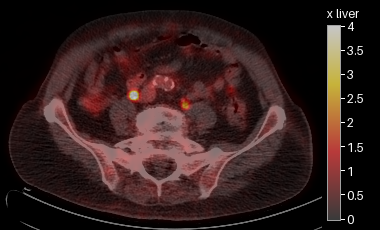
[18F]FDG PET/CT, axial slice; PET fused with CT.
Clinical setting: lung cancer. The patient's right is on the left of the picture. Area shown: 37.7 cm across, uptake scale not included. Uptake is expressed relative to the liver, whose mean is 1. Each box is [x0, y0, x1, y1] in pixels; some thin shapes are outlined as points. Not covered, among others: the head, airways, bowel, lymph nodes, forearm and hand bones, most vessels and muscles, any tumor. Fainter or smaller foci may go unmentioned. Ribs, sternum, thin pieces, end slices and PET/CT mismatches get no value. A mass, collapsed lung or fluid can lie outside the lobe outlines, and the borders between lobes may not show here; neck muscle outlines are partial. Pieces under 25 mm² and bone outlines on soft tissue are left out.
Pelvic level.
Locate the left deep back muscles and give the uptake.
At [163, 182, 195, 203]; mean uptake 0.4 times the liver's.
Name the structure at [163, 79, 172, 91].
Left common iliac artery.
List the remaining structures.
Left ilium: outline 272,106 282,110 282,126 228,160 218,175 216,185 206,197 201,197 200,180 216,150 227,153 248,145 258,134; mean uptake 0.6 times the liver's
Right ilium: outline 55,98 61,101 67,119 77,135 90,143 108,148 118,178 113,189 103,181 94,156 56,122 48,121 45,117 44,107; mean uptake 0.6 times the liver's
Sacrum: outline 116,148 128,155 144,149 174,150 188,157 213,149 215,153 210,162 190,174 181,173 174,179 164,181 158,192 157,185 150,178 136,170 131,172 112,159 110,149; mean uptake 0.7 times the liver's
Left gluteus medius: [222, 134, 280, 179]; mean uptake 0.2 times the liver's
Right gluteus medius: outline 52,125 91,155 97,166 96,173 92,173 58,146 49,132; mean uptake 0.3 times the liver's
Left iliacus: [245, 117, 263, 141]
Left iliopsoas: [221, 143, 239, 149]
Left gluteus maximus: [221, 180, 246, 192]
Inferior vena cava: [142, 87, 154, 100]
Right deep back muscles: [120, 176, 153, 202]; mean uptake 0.5 times the liver's
Vertebrae (parts of two levels): [136, 107, 183, 130] and [116, 132, 201, 151] and [144, 146, 155, 150]; mean uptake 0.5 times the liver's
Right psoas: [110, 99, 134, 132]; mean uptake 0.4 times the liver's
Left psoas: [186, 103, 214, 130]; mean uptake 0.3 times the liver's
Right common iliac artery: [153, 76, 163, 87]
There is increased uptake outside the named organs at [129, 91, 138, 99] and [183, 102, 187, 107] (highest among them: peak above 4 times the liver's mean, the top of the scale).